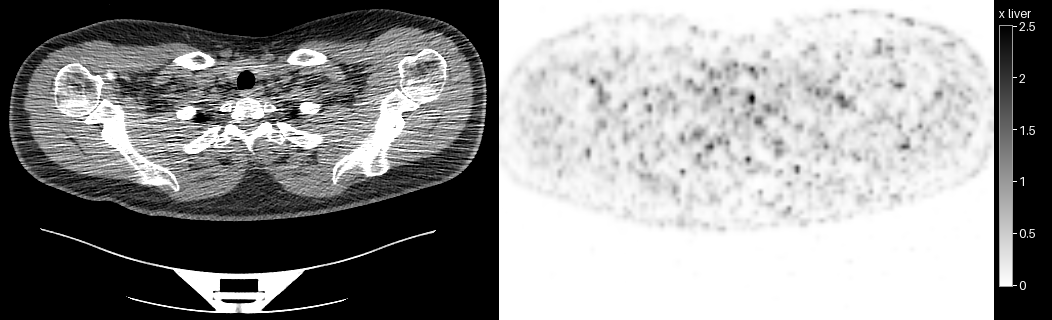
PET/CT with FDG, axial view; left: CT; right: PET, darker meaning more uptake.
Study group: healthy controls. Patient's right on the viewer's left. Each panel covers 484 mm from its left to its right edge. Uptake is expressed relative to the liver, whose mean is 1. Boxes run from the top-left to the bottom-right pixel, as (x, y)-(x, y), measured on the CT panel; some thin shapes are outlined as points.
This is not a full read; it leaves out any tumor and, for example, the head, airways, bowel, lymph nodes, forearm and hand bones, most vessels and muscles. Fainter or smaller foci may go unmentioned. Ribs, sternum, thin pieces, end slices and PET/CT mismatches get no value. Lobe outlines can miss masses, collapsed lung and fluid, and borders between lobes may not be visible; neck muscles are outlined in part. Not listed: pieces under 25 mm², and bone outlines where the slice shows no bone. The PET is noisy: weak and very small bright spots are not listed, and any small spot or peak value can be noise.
The slice passes through the thoracic inlet.
[{"structure": "left thyroid lobe", "location": "(247, 60)-(269, 78)"}, {"structure": "right thyroid lobe", "location": "(226, 60)-(246, 81)"}, {"structure": "left deep back muscles", "location": "(255, 140)-(283, 165)", "uptake": "mean uptake 0.3 times the liver's"}, {"structure": "right deep back muscles", "location": "(214, 140)-(246, 170)", "uptake": "mean uptake 0.3 times the liver's"}, {"structure": "left clavicle", "location": "(287, 49)-(326, 65)", "uptake": "mean uptake 0.3 times the liver's"}, {"structure": "right clavicle", "location": "(174, 52)-(215, 69)", "uptake": "mean uptake 0.4 times the liver's"}, {"structure": "left humerus", "location": "(398, 49)-(446, 102)", "uptake": "mean uptake 0.2 times the liver's"}, {"structure": "right humerus", "location": "(55, 63)-(102, 116)", "uptake": "mean uptake 0.3 times the liver's"}, {"structure": "left scapula", "location": "outline (397, 88) (419, 105) (403, 113) (405, 126) (387, 153) (386, 169) (373, 175) (358, 168) (348, 169) (335, 181) (335, 164) (369, 143) (379, 100)", "uptake": "mean uptake 0.3 times the liver's"}, {"structure": "right scapula", "location": "outline (103, 99) (124, 104) (132, 146) (149, 160) (168, 169) (175, 177) (176, 189) (169, 184) (142, 181) (122, 155) (102, 139) (101, 124) (84, 121) and (105, 72)-(114, 79)", "uptake": "mean uptake 0.3 times the liver's"}, {"structure": "vertebrae (parts of two levels)", "location": "(231, 99)-(263, 121) and (257, 122)-(283, 142) and (214, 125)-(239, 147) and (234, 131)-(265, 148)", "uptake": "mean uptake 0.6 times the liver's"}, {"structure": "right ribs", "location": "(220, 104)-(229, 110) and (175, 106)-(194, 119) and (184, 125)-(221, 153)"}, {"structure": "left ribs", "location": "(300, 102)-(319, 113) and (267, 105)-(275, 111) and (276, 122)-(320, 147)"}]